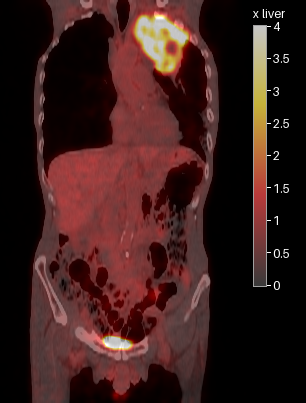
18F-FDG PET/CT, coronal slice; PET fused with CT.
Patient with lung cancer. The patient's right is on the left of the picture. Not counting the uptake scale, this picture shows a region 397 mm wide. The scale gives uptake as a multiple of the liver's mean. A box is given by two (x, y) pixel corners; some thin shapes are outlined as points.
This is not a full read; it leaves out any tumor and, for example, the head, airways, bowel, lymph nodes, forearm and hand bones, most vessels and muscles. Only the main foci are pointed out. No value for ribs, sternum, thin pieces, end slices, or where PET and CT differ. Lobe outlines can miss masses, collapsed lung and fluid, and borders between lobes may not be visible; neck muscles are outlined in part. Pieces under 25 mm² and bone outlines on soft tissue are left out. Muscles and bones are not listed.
The plane lies in the middle of the trunk.
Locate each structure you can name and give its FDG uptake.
| Structure | Location | Uptake |
|---|---|---|
| liver | (48, 147)-(163, 230) | here 1.0 times the whole liver's mean |
| lower lobe of the left lung | (180, 112)-(204, 158) | - |
| lower lobe of the right lung | (43, 122)-(111, 174) | about 0.2 x liver |
| middle lobe of the right lung | (43, 97)-(116, 133) | about 0.1 x liver |
| upper lobe of the left lung | (156, 44)-(206, 118) and (180, 62)-(182, 74) | about 0.3 x liver |
| upper lobe of the right lung | (43, 16)-(116, 111) | about 0.1 x liver |
| pancreas | (146, 169)-(161, 186) | about 0.7 x liver |
| stomach with its contents | (154, 147)-(188, 171) | about 0.9 x liver |
| left lobe of the thyroid | (129, 0)-(135, 18) | - |
| right lobe of the thyroid | (109, 3)-(116, 18) | - |
| heart muscle | outline (153, 100) (155, 103) (162, 103) (171, 112) (174, 112) (182, 134) (177, 143) (158, 143) (157, 140) (147, 140) (147, 137) (141, 133) (140, 128) (142, 125) (154, 137) (160, 137) (161, 141) (172, 141) (173, 137) (176, 136) (177, 131) (174, 122) (166, 111) (161, 111) (160, 108) (154, 108) (151, 105) | - |
| right atrium | (109, 100)-(136, 140) | about 0.8 x liver |
| left ventricle | (139, 103)-(176, 140) | about 0.7 x liver |
| right ventricle | (133, 134)-(146, 143) | - |
| aorta | (121, 166)-(140, 246) and (116, 47)-(143, 105) | about 0.9 x liver |
| left external iliac artery | (158, 309)-(164, 324) | - |
| left femoral artery | (164, 344)-(169, 355) | - |
| left common iliac artery | (125, 247)-(129, 255) | - |
| right external iliac artery | (82, 309)-(86, 315) | - |
| right common iliac artery | (117, 247)-(122, 255) | - |
| left external iliac or femoral vein | (156, 325)-(163, 355) | - |
| right external iliac or femoral vein | (85, 319)-(89, 327) | - |
| IVC | (107, 178)-(116, 224) | - |
| pulmonary artery | (131, 66)-(153, 93) | about 0.8 x liver |
An area of increased uptake lies in the chest, left of the midline, next to the upper lobe of the left lung, covering (131, 12)-(190, 74); peak above the display maximum of 4 x liver.
Further areas of uptake in the abdomen or pelvis: (102, 334)-(132, 349); peak above the display maximum of 4 x liver.